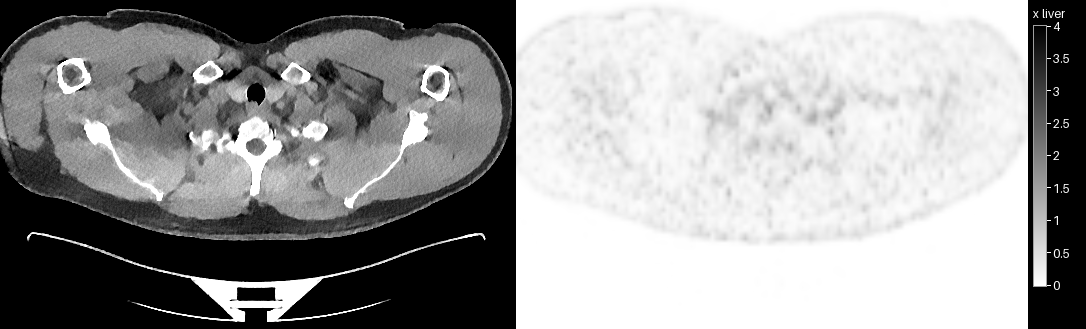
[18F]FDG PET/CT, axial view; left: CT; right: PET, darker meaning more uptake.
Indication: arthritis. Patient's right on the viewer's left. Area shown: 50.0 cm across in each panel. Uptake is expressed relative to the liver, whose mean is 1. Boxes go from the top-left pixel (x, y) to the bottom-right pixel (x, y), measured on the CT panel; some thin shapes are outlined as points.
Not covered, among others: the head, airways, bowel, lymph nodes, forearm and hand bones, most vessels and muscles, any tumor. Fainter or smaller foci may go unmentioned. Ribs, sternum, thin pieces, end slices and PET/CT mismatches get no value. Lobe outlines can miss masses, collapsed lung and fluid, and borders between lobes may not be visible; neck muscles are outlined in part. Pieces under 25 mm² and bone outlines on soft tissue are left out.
Level of the thoracic inlet.
Structures:
Left thyroid lobe: (255, 79) to (284, 102); mean uptake 0.7 times the liver's
Right thyroid lobe: (227, 84) to (248, 102); mean uptake 0.6 times the liver's
Left deep back muscles: (263, 160) to (293, 197); mean uptake 0.3 times the liver's
Right deep back muscles: (218, 157) to (250, 196); mean uptake 0.2 times the liver's
Left clavicle: (281, 62) to (311, 83); mean uptake 0.4 times the liver's
Right clavicle: (193, 60) to (225, 83); mean uptake 0.5 times the liver's
Left humerus: (422, 64) to (450, 99); mean uptake 0.4 times the liver's
Right humerus: (57, 57) to (89, 93); mean uptake 0.3 times the liver's
Left scapula: outline (411, 111) (426, 116) (424, 126) (427, 133) (423, 141) (407, 147) (397, 164) (383, 178) (368, 185) (358, 194) (354, 205) (348, 207) (345, 200) (380, 177) (398, 159) (405, 130) (411, 122); mean uptake 0.5 times the liver's
Right scapula: outline (87, 120) (105, 125) (120, 164) (136, 179) (157, 189) (162, 198) (156, 199) (149, 188) (129, 178) (106, 147) (89, 141) (84, 127); mean uptake 0.4 times the liver's
Vertebrae (parts of two levels): (239, 119) to (266, 129) and outline (258, 127) (271, 130) (280, 150) (264, 163) (258, 192) (253, 195) (250, 193) (252, 171) (249, 163) (234, 153) (224, 155) (219, 151) (238, 138) (239, 130); mean uptake 0.5 times the liver's
Right rib: (189, 131) to (224, 148)
Left ribs: (301, 121) to (327, 139) and (307, 158) to (319, 166)